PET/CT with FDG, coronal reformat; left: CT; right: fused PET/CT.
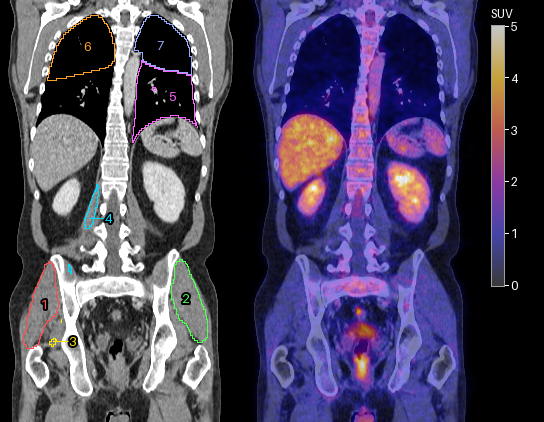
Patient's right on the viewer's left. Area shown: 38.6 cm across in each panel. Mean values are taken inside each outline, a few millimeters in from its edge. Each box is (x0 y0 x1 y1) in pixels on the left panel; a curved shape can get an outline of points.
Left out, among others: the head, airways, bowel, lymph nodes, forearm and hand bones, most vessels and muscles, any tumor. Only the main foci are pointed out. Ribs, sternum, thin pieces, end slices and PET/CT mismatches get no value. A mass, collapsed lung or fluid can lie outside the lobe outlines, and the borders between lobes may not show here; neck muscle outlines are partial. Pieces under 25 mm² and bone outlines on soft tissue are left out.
The plane lies in the back part of the trunk.
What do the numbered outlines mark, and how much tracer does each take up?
1: right gluteus medius, SUVmean about 0.9
2: left gluteus medius, SUVmean about 1.0
3: right gluteus minimus
4: right psoas and iliacus, SUVmean about 0.8
5: left lower lobe, SUVmean about 0.8
6: right upper lobe, SUVmean about 0.6
7: left upper lobe, SUVmean about 0.5
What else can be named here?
Left kidney: (143 161 184 222); SUVmean about 3.3
Right kidney: (52 178 79 213); SUVmean about 3.4
Liver: (33 114 97 192); SUVmean about 3.4
Right lower lobe: (37 66 111 143); SUVmean about 0.9
Spleen: (141 118 201 157); SUVmean about 2.1
Aorta: (123 54 139 115); SUVmean about 1.9
Portal and splenic vein: (168 141 175 145)
Right deep back muscles: (105 0 114 5)
Right gluteus maximus: (23 315 26 333)
Left gluteus minimus: (171 315 189 344); SUVmean about 1.0
Left psoas: (129 191 144 237); SUVmean about 1.1
Left iliacus: (152 264 163 280)
Left ilium, acetabulum and ischium: (143 249 177 391); SUVmean about 0.9
Right ilium, acetabulum and ischium: outline 57,253 62,259 64,278 67,281 74,281 74,295 78,306 74,327 83,347 85,370 91,386 89,395 80,395 75,391 70,380 70,360 61,344 67,324 63,316 63,300 56,266 51,260 51,255 56,255; SUVmean about 1.0
Sacrum: (76 276 145 305); SUVmean about 2.0
Left clavicle: (168 0 177 5)
Right clavicle: (68 0 78 5)
Left femur: (182 345 209 389); SUVmean about 0.5
Right femur: (26 345 48 387); SUVmean about 0.4
Left scapula: outline 178,0 184,0 185,2 191,2 192,0 195,0 195,1 197,2 198,4 199,4 199,7 200,8 200,10 202,13 202,20 203,21 203,27 204,28 204,31 205,32 205,35 206,36 206,40 208,41 208,46 209,47 209,53 210,54 210,65 211,66 211,97 210,97 209,95 209,84 210,83 210,79 211,78 211,73 210,72 210,66 209,65 209,54 207,50 207,45 206,44 206,39 204,35 204,32 199,23 196,22 195,20 192,20 192,19 191,18 189,18 188,16 185,16 185,15 183,14 182,12 180,12 179,9 176,5; SUVmean about 1.0
Right scapula: outline 63,0 67,0 69,4 66,12 58,18 49,20 38,34 31,60 28,85 26,93 24,93 35,41 40,29 41,13 46,2 60,4; SUVmean about 1.0
Vertebrae (parts of 18 levels): (118 0 130 5) and (112 4 137 12) and (104 9 119 22) and (131 11 140 22) and (129 24 133 27) and (117 28 133 44) and (115 43 131 57) and (115 56 127 70) and (113 69 122 80) and (110 83 121 95) and (108 96 121 110) and (106 111 123 125) and (105 128 127 142) and (103 144 128 160) and (101 163 128 179) and (101 182 126 198) and (99 203 105 213) and (120 204 125 215) and (94 223 105 237) and (119 223 130 237) and (89 240 106 263) and (119 240 139 262) and (122 259 142 271) and (82 261 103 271); SUVmean about 2.2
Right ribs: (96 9 106 16) and (68 17 81 27) and (112 24 115 33) and (54 32 59 38) and (49 41 55 50) and (45 54 50 61) and (42 68 48 76) and (39 84 44 93) and (37 103 40 113) and (31 128 34 140) and (29 159 32 170) and (35 191 37 198)
Left ribs: (142 11 149 16) and (174 21 182 29) and (135 26 138 33) and (187 34 192 42) and (190 47 195 55) and (192 60 196 68) and (192 75 197 83) and (194 92 198 102) and (195 111 199 123) and (201 135 203 147) and (202 167 205 175) and (195 193 199 200)
Increased uptake in or close to the left kidney lies at (151 176 162 185); peak over SUV 5, where the scale ends. On PET there is increased uptake at (66 186 70 190), in or next to the right kidney (peak over SUV 5, where the scale ends).